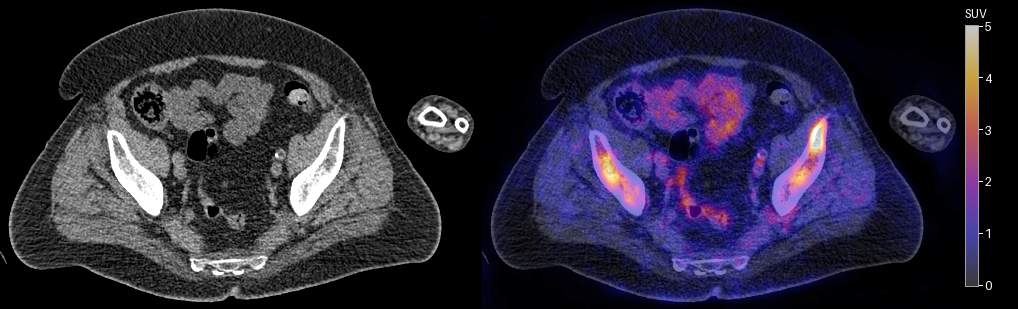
PET/CT with FDG, transverse slice; left: CT; right: fused PET/CT.
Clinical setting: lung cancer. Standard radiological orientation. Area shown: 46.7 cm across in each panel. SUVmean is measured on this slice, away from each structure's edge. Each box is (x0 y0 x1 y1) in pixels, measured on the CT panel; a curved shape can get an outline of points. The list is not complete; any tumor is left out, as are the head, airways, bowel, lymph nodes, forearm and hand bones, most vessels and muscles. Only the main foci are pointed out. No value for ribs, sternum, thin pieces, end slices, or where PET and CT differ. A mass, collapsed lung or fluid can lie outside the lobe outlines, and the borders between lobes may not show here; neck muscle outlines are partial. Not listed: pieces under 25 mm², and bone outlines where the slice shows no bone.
The slice passes through the pelvis.
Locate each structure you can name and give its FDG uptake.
| Structure | Location | Uptake |
|---|---|---|
| left iliac artery | (275 148 285 159) | - |
| right external iliac artery | (172 152 182 164) | - |
| left external iliac vein | (270 160 282 176) | - |
| right iliac vein | (174 163 186 178) | - |
| left gluteus maximus | outline 366,214 380,217 379,228 327,245 289,267 280,270 270,267 270,260 318,229 | SUVmean 0.4 |
| right gluteus maximus | outline 60,209 134,226 157,237 185,259 185,273 177,275 156,259 122,245 72,238 58,224 57,212 | SUVmean 0.5 |
| left gluteus medius | (315 135 390 222) | SUVmean 1.1 |
| right gluteus medius | (55 142 117 213) | SUVmean 0.8 |
| left gluteus minimus | outline 351,126 357,126 366,134 356,173 336,193 323,199 324,189 346,161 346,132 | SUVmean 0.9 |
| right gluteus minimus | outline 92,132 102,137 109,168 136,204 118,198 93,168 89,148 | SUVmean 0.8 |
| left iliopsoas | (286 111 339 170) | SUVmean 0.8 |
| right iliopsoas | (109 117 168 173) | SUVmean 0.7 |
| left ilium | (290 117 343 215) | SUVmean 2.0 outside the focus |
| right ilium | (107 131 162 215) | SUVmean 2.0 outside the focus |
| sacrum | (190 256 266 275) | SUVmean 0.9 |
There is a focus of increased uptake in the left ilium (peak above SUV 5, the top of the scale), at (328 124 340 152). Focal uptake in the right ilium, at (122 158 134 180): peak SUV 4.7 in this picture.